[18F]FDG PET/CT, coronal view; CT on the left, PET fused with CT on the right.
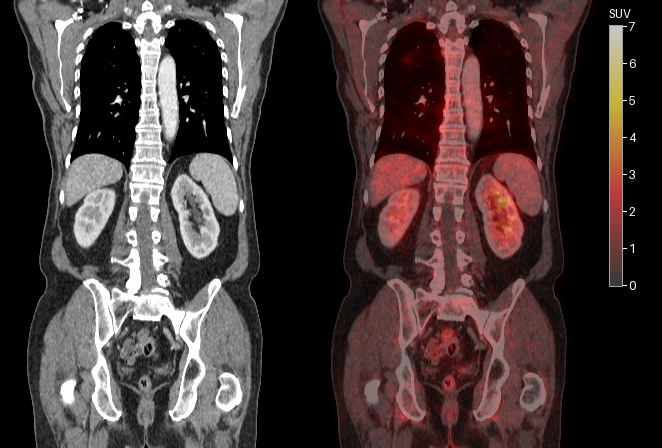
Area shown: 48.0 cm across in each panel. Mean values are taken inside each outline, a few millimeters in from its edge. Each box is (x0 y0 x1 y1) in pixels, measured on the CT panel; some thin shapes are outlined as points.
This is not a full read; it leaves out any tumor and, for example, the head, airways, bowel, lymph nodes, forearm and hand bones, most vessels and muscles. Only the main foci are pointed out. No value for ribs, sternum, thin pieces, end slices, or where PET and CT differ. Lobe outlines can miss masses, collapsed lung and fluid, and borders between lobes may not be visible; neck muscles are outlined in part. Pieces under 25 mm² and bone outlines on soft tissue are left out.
The plane lies in the back part of the trunk.
The left kidney is at (171 174 219 258), SUVmean 2.0, similar to the liver. Right kidney, (73 189 114 246), SUVmean 2.0, similar to the liver. The liver is at (65 154 122 207), SUVmean 1.9. Left lower lobe (170 66 231 162): SUVmean 0.7, well below the liver. Right lower lobe (70 60 140 170): SUVmean 0.7, well below the liver. Left upper lobe, (164 21 222 78), SUVmean 0.4, well below the liver. Right upper lobe, (80 22 138 87), SUVmean 0.5, well below the liver. The spleen is at (188 154 237 215), SUVmean 1.4, below the liver. Aorta (157 56 178 140): SUVmean 1.4, below the liver. The left deep back muscles are at (152 0 169 8). The right deep back muscles are at (123 0 140 12), SUVmean 0.7. The left gluteus maximus is at (216 433 229 447), SUVmean 0.4. The right gluteus maximus is at (43 313 59 389) and (63 427 83 447) and (48 399 59 417), SUVmean 0.6. Left gluteus medius (206 289 247 372): SUVmean 0.7. Right gluteus medius, (55 285 92 370) and (48 336 51 342), SUVmean 0.7. Left gluteus minimus: (205 356 215 368). Left psoas, (161 199 180 271), SUVmean 0.7. Left iliacus at (188 294 204 308). The right psoas is at (117 197 126 233) and (115 242 119 254). The left ilium and ischium are at outline 213,279 219,279 219,290 204,313 199,326 198,355 204,366 203,378 195,388 196,398 189,413 181,419 173,421 169,411 176,406 185,362 188,359 188,345 179,333 180,326 184,320 185,313 194,313 206,305 209,285, SUVmean 0.8. Right ilium and ischium, outline 91,277 100,283 109,294 107,308 111,319 112,333 100,347 100,353 105,360 108,371 111,402 114,408 120,411 120,415 115,421 110,421 100,415 92,400 95,384 91,369 96,365 96,360 98,359 98,351 95,344 96,311 93,296 82,282 84,279 90,279, SUVmean 0.9. Sacrum (109 287 182 331): SUVmean 1.1. Left femur, (215 373 241 411), SUVmean 0.4. Right femur at (60 381 75 404). Left scapula, outline 235,11 240,11 242,15 239,57 242,67 244,93 242,94 237,115 233,117 231,112 239,83 238,32 234,22 224,18 224,13 234,13, SUVmean 0.8. The right scapula is at outline 73,15 75,15 75,20 71,21 62,30 59,39 62,96 69,105 69,110 67,111 65,103 60,96 60,64 57,53 58,34 55,21 56,19 67,21, SUVmean 0.9. Vertebrae (parts of 17 levels) (141 0 152 10) and (162 6 170 12) and (124 7 130 16) and (136 11 159 21) and (134 22 142 33) and (153 22 159 33) and (140 39 159 53) and (141 54 158 68) and (141 69 156 83) and (141 84 154 96) and (140 97 158 111) and (136 112 159 126) and (135 129 160 143) and (132 146 164 164) and (131 165 162 183) and (129 184 161 203) and (129 208 136 218) and (150 208 158 220) and (127 231 135 245) and (152 231 159 241) and (112 249 138 269) and (153 251 167 265) and (124 268 140 288) and (157 274 169 286) and (151 287 167 293): SUVmean 1.3. Right ribs: (123 22 131 27) and (84 28 90 38) and (135 37 139 46) and (77 43 83 51) and (75 54 81 65) and (75 69 79 81) and (74 88 79 98) and (76 105 79 117) and (72 127 76 141) and (65 156 69 168) and (59 191 62 203). Left ribs at (165 21 172 27) and (206 22 215 33) and (160 37 163 44) and (216 39 223 48) and (221 52 226 63) and (223 67 226 80) and (223 86 227 96) and (224 107 227 119) and (227 127 231 141) and (232 157 236 170) and (240 201 242 211).
On PET there is increased uptake at (195 199 197 205), in or next to the left kidney (peak SUV 4.2 in this picture).